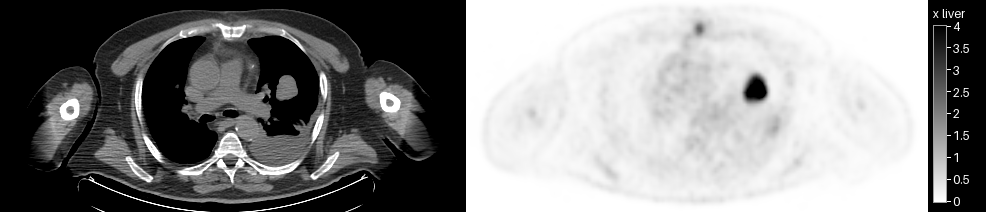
PET/CT with FDG, axial view; CT on the left, PET in inverted gray scale on the right.
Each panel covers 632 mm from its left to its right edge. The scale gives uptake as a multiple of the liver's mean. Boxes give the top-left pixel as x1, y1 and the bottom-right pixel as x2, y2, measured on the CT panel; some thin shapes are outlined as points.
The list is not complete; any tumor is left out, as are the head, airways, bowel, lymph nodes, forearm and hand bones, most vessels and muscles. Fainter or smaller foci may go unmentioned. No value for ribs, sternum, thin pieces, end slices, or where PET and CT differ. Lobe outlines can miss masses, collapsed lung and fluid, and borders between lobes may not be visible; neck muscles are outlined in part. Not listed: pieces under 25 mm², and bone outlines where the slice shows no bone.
Chest.
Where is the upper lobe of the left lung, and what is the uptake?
At x1=251 y1=36 x2=318 y2=113 and x1=280 y1=110 x2=292 y2=115 and x1=274 y1=106 x2=278 y2=111; about 0.3 x liver.
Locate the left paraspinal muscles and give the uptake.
At x1=235 y1=171 x2=260 y2=185; about 0.4 x liver.
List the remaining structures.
Vertebrae (parts of two levels): x1=218 y1=133 x2=242 y2=156 and x1=235 y1=159 x2=243 y2=166 and x1=217 y1=160 x2=225 y2=166 and x1=247 y1=168 x2=255 y2=174 and x1=224 y1=169 x2=235 y2=181; about 0.8 x liver
Pulmonary artery: x1=196 y1=61 x2=267 y2=115; about 0.7 x liver
Right humerus: x1=60 y1=98 x2=79 y2=119; about 0.5 x liver
Left humerus: x1=380 y1=92 x2=399 y2=111; about 0.4 x liver
Right paraspinal muscles: x1=200 y1=170 x2=227 y2=184; about 0.3 x liver
Right scapula: outline 127,157 130,157 140,168 150,175 152,179 148,181 135,173 126,160
Right ribs: x1=162 y1=40 x2=171 y2=48 and x1=135 y1=80 x2=141 y2=119 and x1=144 y1=138 x2=161 y2=161 and outline 215,152 218,158 200,173 183,174 180,172 206,162
Sternum: x1=221 y1=25 x2=244 y2=39
Left ribs: x1=289 y1=36 x2=304 y2=51 and x1=320 y1=74 x2=326 y2=98 and x1=312 y1=116 x2=322 y2=142 and outline 244,153 251,160 268,167 277,168 295,162 298,164 288,172 263,174 243,159
Upper lobe of the right lung: x1=142 y1=37 x2=201 y2=138; about 0.2 x liver
Aorta: x1=190 y1=60 x2=219 y2=89 and x1=236 y1=115 x2=259 y2=140; about 0.7 x liver
Left scapula: outline 336,152 338,156 331,166 315,178 312,178 311,175
Lower lobe of the right lung: x1=155 y1=124 x2=215 y2=163; about 0.3 x liver
Focal uptake in the left lung field, in or next to the upper lobe of the left lung, at x1=276 y1=73 x2=301 y2=103: peak above the display maximum of 4 x liver. There is a focus of increased uptake at the edge of the sternum (up to 2.4 x liver), at x1=229 y1=23 x2=237 y2=32.